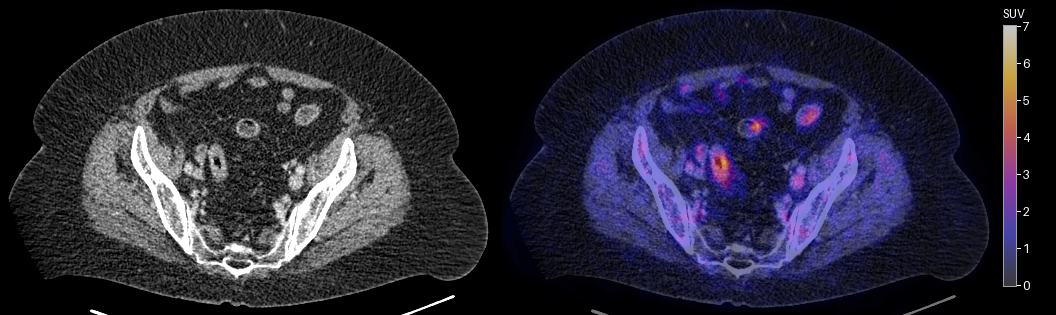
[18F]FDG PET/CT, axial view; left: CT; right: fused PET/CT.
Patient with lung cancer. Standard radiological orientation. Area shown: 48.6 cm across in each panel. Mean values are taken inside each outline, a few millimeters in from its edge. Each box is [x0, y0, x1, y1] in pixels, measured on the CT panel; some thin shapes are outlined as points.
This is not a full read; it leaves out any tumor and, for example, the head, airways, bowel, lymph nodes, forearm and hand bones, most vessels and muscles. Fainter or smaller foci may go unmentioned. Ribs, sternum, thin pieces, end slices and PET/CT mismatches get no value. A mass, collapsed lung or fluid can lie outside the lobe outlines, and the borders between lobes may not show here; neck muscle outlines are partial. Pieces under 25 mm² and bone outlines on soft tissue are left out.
Pelvic level.
| Structure | Location | Uptake |
|---|---|---|
| left iliac artery | [295, 164, 303, 173] | - |
| right iliac artery | [184, 161, 193, 173] | - |
| left iliac vein | [289, 174, 302, 188] | - |
| right iliac vein | [192, 168, 202, 177] | - |
| right deep back muscles | [214, 268, 225, 273] | - |
| left gluteus maximus | outline 389,215 396,215 393,227 368,244 311,270 295,268 332,238 | SUVmean 0.8 |
| right gluteus maximus | outline 86,198 117,209 150,229 179,249 187,260 172,262 163,259 98,230 84,210 | SUVmean 0.9 |
| left gluteus medius | [326, 144, 405, 233] | SUVmean 1.2 |
| right gluteus medius | [84, 129, 157, 220] | SUVmean 1.2 |
| left gluteus minimus | outline 366,138 379,144 370,173 359,188 340,197 338,195 358,168 357,144 | SUVmean 1.2 |
| right gluteus minimus | outline 121,126 130,131 130,159 146,186 146,194 127,179 121,168 118,159 118,129 | SUVmean 0.9 |
| left iliopsoas | [306, 124, 353, 182] | SUVmean 1.3 |
| right iliopsoas | [137, 115, 182, 177] | SUVmean 1.0 |
| left ilium | outline 346,138 353,143 356,160 353,177 331,201 316,234 289,259 298,208 315,184 335,167 | SUVmean 1.6 |
| right ilium | outline 138,126 145,135 148,154 173,183 182,200 188,221 187,248 181,247 164,227 154,195 132,162 132,143 | SUVmean 1.6 |
| sacrum | outline 188,211 193,218 191,222 211,251 219,254 226,246 236,245 248,248 260,257 275,247 278,235 294,211 287,246 288,259 281,260 279,267 254,267 237,276 219,264 200,264 194,252 189,250 | SUVmean 0.9 |